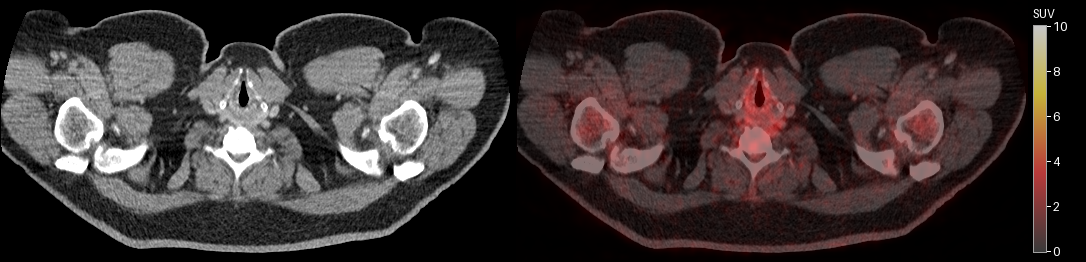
[18F]FDG PET/CT, axial slice; CT on the left, PET fused with CT on the right.
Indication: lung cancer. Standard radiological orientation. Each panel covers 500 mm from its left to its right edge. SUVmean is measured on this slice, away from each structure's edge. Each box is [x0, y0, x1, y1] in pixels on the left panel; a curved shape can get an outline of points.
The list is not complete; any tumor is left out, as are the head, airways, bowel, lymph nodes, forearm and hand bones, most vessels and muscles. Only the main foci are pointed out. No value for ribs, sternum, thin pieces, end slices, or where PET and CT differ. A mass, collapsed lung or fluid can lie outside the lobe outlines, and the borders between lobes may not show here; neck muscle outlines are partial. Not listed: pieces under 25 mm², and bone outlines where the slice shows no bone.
Lower neck.
Left paraspinal muscles (part), [244, 166, 279, 196], mean SUV 0.9. Right paraspinal muscles (part), [197, 160, 228, 191], mean SUV 0.8. The left clavicle is at [339, 145, 380, 172], mean SUV 0.9. Right clavicle, [94, 144, 147, 171], mean SUV 0.9. Left humerus, [379, 100, 427, 156], mean SUV 1.5. Right humerus, [55, 97, 102, 154], mean SUV 1.5. Left scapula, [394, 158, 422, 180], mean SUV 0.8. The right scapula is at [57, 153, 87, 173], mean SUV 0.6. Cervical vertebrae (parts of two levels) at [228, 129, 248, 142] and outline 226,135 237,143 251,135 257,152 266,149 273,152 244,166 237,174 227,160 206,149 206,146 222,149.